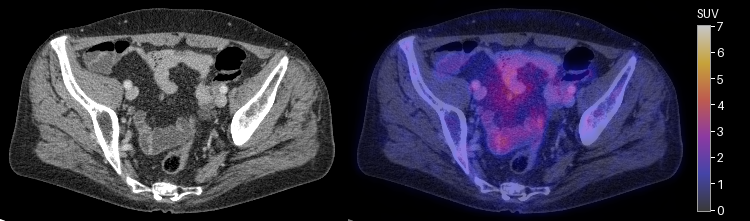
FDG PET/CT, transverse slice; CT on the left, PET fused with CT on the right.
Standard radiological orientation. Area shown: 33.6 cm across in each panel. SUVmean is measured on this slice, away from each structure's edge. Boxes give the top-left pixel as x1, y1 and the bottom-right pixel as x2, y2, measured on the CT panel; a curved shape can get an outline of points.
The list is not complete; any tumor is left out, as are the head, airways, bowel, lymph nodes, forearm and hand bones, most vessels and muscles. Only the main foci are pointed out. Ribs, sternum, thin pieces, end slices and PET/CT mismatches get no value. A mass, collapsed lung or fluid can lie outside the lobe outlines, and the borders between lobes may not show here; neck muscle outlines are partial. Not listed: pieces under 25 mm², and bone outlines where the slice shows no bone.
Pelvis.
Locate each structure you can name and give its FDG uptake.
Left external iliac artery at x1=220 y1=85 x2=227 y2=92. Right external iliac artery: x1=123 y1=81 x2=132 y2=89. The left external iliac vein is at x1=216 y1=93 x2=227 y2=106. Right iliac vein at x1=125 y1=87 x2=138 y2=100. Left gluteus maximus outline 311,128 315,133 316,149 309,160 251,178 227,192 211,193 211,188 226,171 249,159 284,150: SUVmean 0.6. Right gluteus maximus, outline 43,125 58,131 74,147 112,171 127,187 127,192 116,192 82,173 43,158 37,150, SUVmean 0.7. Left gluteus medius outline 300,74 304,74 312,84 307,111 310,129 295,140 253,152 253,148 290,112 294,103 294,85: SUVmean 0.7. Right gluteus medius, outline 39,64 44,67 45,78 56,100 84,125 95,139 96,147 86,146 59,127 37,118 32,107 31,74, SUVmean 0.7. The left gluteus minimus is at outline 290,68 295,68 299,75 290,91 289,101 273,126 256,138 257,130 276,103 283,76, SUVmean 0.8. Right gluteus minimus outline 51,53 55,54 62,83 87,111 87,123 57,95 52,86 48,67: SUVmean 0.9. Left iliopsoas, outline 270,59 278,64 261,86 241,106 231,106 229,91, SUVmean 0.9. Right iliopsoas, x1=71 y1=59 x2=121 y2=106, SUVmean 1.0. Left ilium outline 283,57 287,57 287,63 272,105 248,138 236,144 231,132 234,114 256,95: SUVmean 1.6. Right ilium, outline 60,36 65,36 65,53 76,83 99,104 115,113 119,172 105,155 91,114 65,84 59,56 51,44, SUVmean 1.4. Sacrum x1=126 y1=178 x2=201 y2=200: SUVmean 1.0.